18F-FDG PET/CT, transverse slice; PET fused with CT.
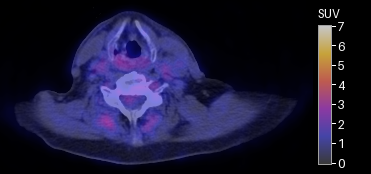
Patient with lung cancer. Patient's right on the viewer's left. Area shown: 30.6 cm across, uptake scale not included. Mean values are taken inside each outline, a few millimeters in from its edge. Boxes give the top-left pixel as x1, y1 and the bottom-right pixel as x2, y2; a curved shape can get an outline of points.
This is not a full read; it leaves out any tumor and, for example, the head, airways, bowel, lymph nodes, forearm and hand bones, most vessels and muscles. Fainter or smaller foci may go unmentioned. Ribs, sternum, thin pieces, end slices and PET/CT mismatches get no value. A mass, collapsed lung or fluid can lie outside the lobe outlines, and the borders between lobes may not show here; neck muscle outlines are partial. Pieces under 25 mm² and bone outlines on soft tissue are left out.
Level of the middle cervical spine.
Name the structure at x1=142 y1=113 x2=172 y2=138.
Left deep back muscles (part), SUVmean about 1.4.
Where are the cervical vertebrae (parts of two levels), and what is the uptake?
At x1=121 y1=73 x2=140 y2=79 and outline 141,76 145,82 151,80 147,85 150,91 166,86 158,93 160,103 148,106 133,123 118,107 105,101 101,87 115,90 119,79 123,79 125,85 140,84; SUVmean about 1.4.
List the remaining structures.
Right deep back muscles (part): x1=88 y1=111 x2=123 y2=135; SUVmean about 2.0